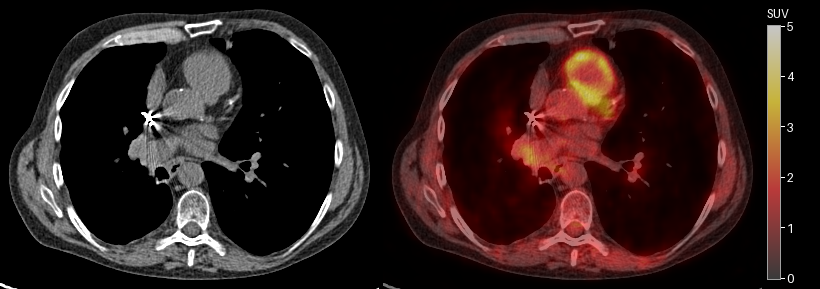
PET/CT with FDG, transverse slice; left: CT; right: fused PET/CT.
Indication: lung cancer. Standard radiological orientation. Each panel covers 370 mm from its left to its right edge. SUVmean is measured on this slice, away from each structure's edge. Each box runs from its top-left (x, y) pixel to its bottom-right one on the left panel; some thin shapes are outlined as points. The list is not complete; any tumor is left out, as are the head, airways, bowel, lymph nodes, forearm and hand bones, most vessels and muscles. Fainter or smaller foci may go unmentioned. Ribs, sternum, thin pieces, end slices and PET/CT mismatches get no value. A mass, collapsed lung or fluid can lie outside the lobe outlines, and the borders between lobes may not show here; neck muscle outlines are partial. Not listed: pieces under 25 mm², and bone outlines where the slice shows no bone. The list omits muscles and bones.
Chest.
| Structure | Location | Uptake |
|---|---|---|
| left lower lobe | (202, 136) to (333, 254) and (219, 145) to (250, 160) | SUVmean 0.4 |
| right lower lobe | (96, 178) to (172, 243) | SUVmean 0.6 |
| right middle lobe | (76, 76) to (149, 141) | SUVmean 0.6 |
| left upper lobe | (220, 30) to (332, 153) and (213, 39) to (224, 50) | SUVmean 0.3 |
| right upper lobe | (60, 44) to (165, 234) | SUVmean 0.4 |
| left atrium | (177, 125) to (212, 150) | - |
| right atrium | (145, 76) to (161, 106) | SUVmean 0.9 |
| aorta | (163, 88) to (201, 118) and (179, 162) to (204, 186) | SUVmean 1.6 |
| main pulmonary artery | (182, 51) to (232, 101) | SUVmean 2.4 |
| pulmonary artery | (148, 142) to (170, 166) | SUVmean 2.0 |